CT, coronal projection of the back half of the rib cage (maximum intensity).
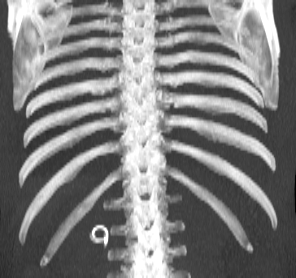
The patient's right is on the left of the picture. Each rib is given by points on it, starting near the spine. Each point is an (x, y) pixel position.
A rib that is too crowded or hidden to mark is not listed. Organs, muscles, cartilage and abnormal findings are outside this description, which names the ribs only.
Right 2nd rib: (68, 1)
Right 3rd rib: (110, 10) (89, 9) (69, 14)
Left 3rd rib: (168, 6) (189, 3) (210, 4)
Right 4th rib: (110, 25) (89, 27) (68, 31)
Left 4th rib: (169, 25) (190, 22) (210, 22)
Right 5th rib: (109, 42) (89, 43) (68, 49)
Left 5th rib: (168, 41) (189, 37) (210, 38)
Right 6th rib: (109, 63) (88, 63) (68, 68)
Left 6th rib: (168, 60) (188, 56) (209, 58)
Right 7th rib: (110, 84) (89, 86) (69, 92)
Left 7th rib: (168, 79) (189, 76) (210, 80)
Right 8th rib: (111, 103) (90, 107) (70, 116)
Left 8th rib: (169, 98) (190, 100) (211, 104)
Right 9th rib: (112, 122) (91, 127) (71, 138)
Left 9th rib: (170, 121) (191, 122) (212, 131)
Right 10th rib: (113, 146) (92, 153) (72, 168)
Left 10th rib: (171, 144) (192, 151) (214, 162)
Right 11th rib: (114, 176) (94, 195) (75, 215)
Left 11th rib: (172, 172) (194, 187) (216, 204)
Left 12th rib: (174, 199)